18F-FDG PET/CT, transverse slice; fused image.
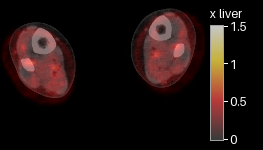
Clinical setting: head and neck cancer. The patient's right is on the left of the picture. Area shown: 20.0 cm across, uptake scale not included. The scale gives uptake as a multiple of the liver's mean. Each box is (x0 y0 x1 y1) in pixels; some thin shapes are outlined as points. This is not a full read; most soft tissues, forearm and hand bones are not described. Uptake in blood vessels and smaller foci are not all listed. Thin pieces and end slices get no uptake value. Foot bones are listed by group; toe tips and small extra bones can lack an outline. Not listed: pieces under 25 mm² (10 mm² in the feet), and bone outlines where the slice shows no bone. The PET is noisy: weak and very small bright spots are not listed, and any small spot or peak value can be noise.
Lower legs.
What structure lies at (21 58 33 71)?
Right fibula.
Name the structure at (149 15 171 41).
Left tibia, mean uptake 0.1 times the liver's.
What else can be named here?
Left fibula: (173 43 183 57)
Right tibia: (31 28 55 54); mean uptake 0.1 times the liver's